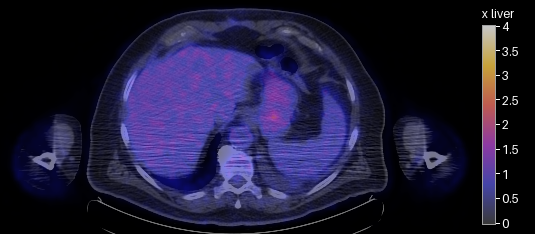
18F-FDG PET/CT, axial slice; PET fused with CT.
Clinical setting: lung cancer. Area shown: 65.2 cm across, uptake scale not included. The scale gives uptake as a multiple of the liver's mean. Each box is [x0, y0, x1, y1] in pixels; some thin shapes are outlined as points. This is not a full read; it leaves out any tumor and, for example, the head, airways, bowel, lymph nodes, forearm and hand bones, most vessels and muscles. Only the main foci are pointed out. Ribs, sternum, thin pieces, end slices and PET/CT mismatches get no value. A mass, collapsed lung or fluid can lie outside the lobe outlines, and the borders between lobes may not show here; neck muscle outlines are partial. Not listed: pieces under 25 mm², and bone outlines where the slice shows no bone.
Lower chest and upper abdomen.
[{"structure": "liver", "location": "[126, 47, 261, 174]", "uptake": "here 1.0 times the whole liver's mean"}, {"structure": "right lower lobe", "location": "outline 215,134 217,139 214,146 214,174 201,187 184,186 183,181 192,177 202,166"}, {"structure": "spleen", "location": "[268, 95, 344, 176]", "uptake": "mean uptake 0.8 times the liver's"}, {"structure": "stomach", "location": "[245, 79, 298, 138]", "uptake": "mean uptake 1.1 times the liver's"}, {"structure": "aorta", "location": "[230, 127, 252, 146]", "uptake": "mean uptake 0.8 times the liver's"}, {"structure": "inferior vena cava", "location": "[214, 114, 219, 119]"}, {"structure": "left deep back muscles", "location": "[242, 194, 280, 210]", "uptake": "mean uptake 0.4 times the liver's"}, {"structure": "right deep back muscles", "location": "[190, 194, 233, 209]", "uptake": "mean uptake 0.4 times the liver's"}, {"structure": "left humerus", "location": "[423, 152, 446, 168]"}, {"structure": "right humerus", "location": "[33, 153, 55, 169]"}, {"structure": "vertebrae (parts of two levels)", "location": "[214, 149, 261, 198] and [235, 201, 239, 207]", "uptake": "mean uptake 0.8 times the liver's"}, {"structure": "right ribs", "location": "[123, 74, 134, 101] and [121, 125, 128, 145] and [136, 166, 161, 189] and [184, 192, 205, 199]"}, {"structure": "left ribs", "location": "[346, 80, 354, 100] and [349, 129, 356, 149] and [307, 174, 336, 194] and [268, 189, 285, 197]"}]